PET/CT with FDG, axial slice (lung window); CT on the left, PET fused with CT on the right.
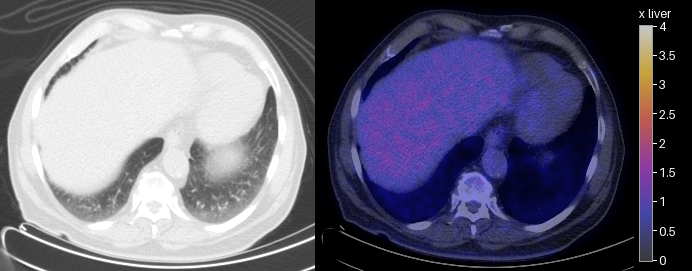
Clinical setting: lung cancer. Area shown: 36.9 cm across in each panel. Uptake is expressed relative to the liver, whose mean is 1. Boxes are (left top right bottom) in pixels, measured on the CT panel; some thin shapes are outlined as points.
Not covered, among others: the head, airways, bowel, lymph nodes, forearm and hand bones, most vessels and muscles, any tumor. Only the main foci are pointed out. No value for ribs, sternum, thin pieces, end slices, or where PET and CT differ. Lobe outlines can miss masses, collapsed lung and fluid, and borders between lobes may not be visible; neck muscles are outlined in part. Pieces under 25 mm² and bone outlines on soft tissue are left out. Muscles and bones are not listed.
Lower chest and upper abdomen.
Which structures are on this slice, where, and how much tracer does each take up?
Liver, (37 39 191 185), here 1.0 times the whole liver's mean. The left lower lobe is at (180 129 277 222), mean uptake 0.4 times the liver's. Right lower lobe, outline 151,138 163,139 160,152 138,172 123,206 104,220 78,219 57,201 48,185 46,173 48,179 74,193 91,193 100,189 114,178 124,159, mean uptake 0.5 times the liver's. Right middle lobe at outline 94,40 96,40 95,44 83,53 83,57 76,65 71,67 67,74 57,78 49,92 45,94 48,84 59,68 71,58 78,56. The left upper lobe is at (252 86 278 135). Myocardium: (198 74 263 142). Left ventricle at (218 82 256 121). Right ventricle, (197 54 243 89), mean uptake 0.4 times the liver's. The aorta is at (164 149 188 178), mean uptake 0.7 times the liver's. The inferior vena cava is at (138 124 158 137).